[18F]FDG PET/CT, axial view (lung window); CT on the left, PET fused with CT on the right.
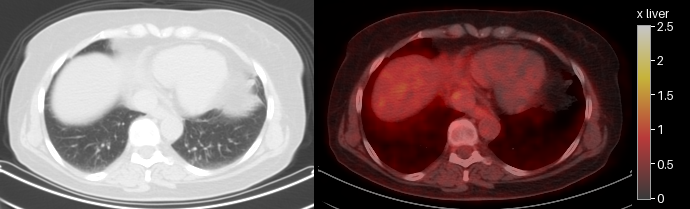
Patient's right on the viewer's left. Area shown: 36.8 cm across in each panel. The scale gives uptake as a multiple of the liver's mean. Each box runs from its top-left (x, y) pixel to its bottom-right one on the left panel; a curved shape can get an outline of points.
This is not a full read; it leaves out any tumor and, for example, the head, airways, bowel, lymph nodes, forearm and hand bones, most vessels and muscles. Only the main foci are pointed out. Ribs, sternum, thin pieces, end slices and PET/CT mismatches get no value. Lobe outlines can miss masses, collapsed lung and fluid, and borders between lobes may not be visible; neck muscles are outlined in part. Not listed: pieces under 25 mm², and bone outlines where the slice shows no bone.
Lower chest and upper abdomen.
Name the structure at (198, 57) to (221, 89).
Left ventricle.
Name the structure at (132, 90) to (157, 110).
IVC, about 0.8 x liver.
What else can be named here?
Right ventricle: (153, 45) to (206, 83); about 0.6 x liver
Upper lobe of the left lung: (253, 77) to (263, 90)
Left paraspinal muscles: (152, 165) to (185, 181); about 0.4 x liver
Right paraspinal muscles: (111, 165) to (143, 186); about 0.4 x liver
Middle lobe of the right lung: (79, 38) to (113, 52)
Aorta: (161, 115) to (181, 140); about 0.6 x liver
Liver: (54, 56) to (142, 114); here 0.9 times the whole liver's mean
Right atrium: (143, 77) to (154, 91)
Lower lobe of the left lung: (171, 90) to (267, 169); about 0.3 x liver
Sternum: (157, 32) to (164, 36)
Vertebrae (parts of two levels): (131, 128) to (159, 145) and (131, 153) to (172, 166) and (146, 170) to (149, 179)
Right ribs: (92, 34) to (102, 39) and (52, 54) to (65, 73) and (38, 90) to (43, 113) and (46, 141) to (63, 165) and (87, 173) to (106, 179)
Lower lobe of the right lung: (44, 102) to (133, 172); about 0.3 x liver
Left ribs: (220, 39) to (227, 44) and (254, 64) to (266, 83) and (267, 99) to (273, 119) and (239, 139) to (260, 163) and (186, 165) to (207, 174)
Heart muscle: (177, 52) to (228, 109)